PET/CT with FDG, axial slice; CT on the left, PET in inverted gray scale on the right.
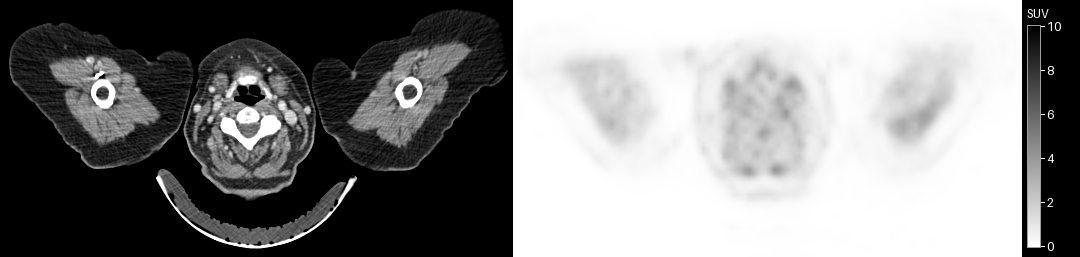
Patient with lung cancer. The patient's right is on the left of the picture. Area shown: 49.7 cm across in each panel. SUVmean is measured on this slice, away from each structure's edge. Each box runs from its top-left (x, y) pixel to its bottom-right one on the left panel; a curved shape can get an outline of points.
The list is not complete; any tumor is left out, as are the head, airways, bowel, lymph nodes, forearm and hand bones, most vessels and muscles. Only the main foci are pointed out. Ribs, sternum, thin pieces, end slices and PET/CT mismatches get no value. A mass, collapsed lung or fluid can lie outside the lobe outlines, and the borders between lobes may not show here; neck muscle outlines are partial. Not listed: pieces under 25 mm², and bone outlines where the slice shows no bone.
Level of the middle cervical spine.
[{"structure": "left humerus", "location": "(396, 77) to (422, 107)", "uptake": "SUVmean about 1.6"}, {"structure": "right humerus", "location": "(91, 76) to (114, 107)", "uptake": "SUVmean about 1.6"}, {"structure": "cervical vertebrae (parts of two levels)", "location": "(237, 108) to (257, 123) and (261, 116) to (276, 123) and outline (223, 120) (233, 120) (240, 135) (246, 139) (256, 136) (261, 124) (266, 122) (279, 122) (279, 127) (274, 132) (260, 136) (251, 149) (248, 149) (236, 136) (221, 129)", "uptake": "SUVmean about 2.1"}]